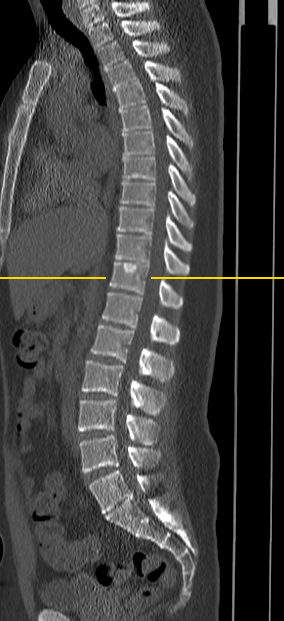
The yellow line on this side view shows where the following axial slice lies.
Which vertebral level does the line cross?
The slice is at T12.
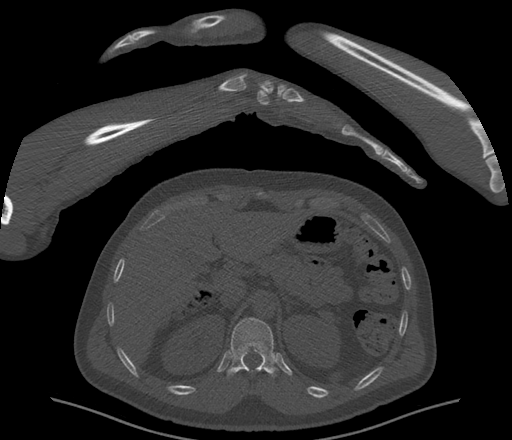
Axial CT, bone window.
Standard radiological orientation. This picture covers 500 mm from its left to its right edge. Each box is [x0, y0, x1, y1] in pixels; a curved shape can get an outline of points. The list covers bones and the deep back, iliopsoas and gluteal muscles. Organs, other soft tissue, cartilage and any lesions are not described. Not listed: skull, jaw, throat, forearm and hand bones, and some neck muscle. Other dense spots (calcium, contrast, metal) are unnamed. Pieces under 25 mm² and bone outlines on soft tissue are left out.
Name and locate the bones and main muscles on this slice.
Labeled structures:
- T12 vertebra: [228, 318, 276, 376]
- Left 7th rib: [363, 215, 390, 242]
- Left 8th rib: [401, 267, 410, 289]
- Left 9th rib: [398, 312, 407, 336]
- Left 10th rib: [354, 367, 382, 389]
- Left 11th rib: [308, 386, 327, 397]
- Left 12th rib: [276, 354, 291, 374]
- Right 7th rib: [141, 210, 163, 228]
- Right 8th rib: [114, 260, 123, 282]
- Right 9th rib: [107, 303, 113, 325]
- Right 10th rib: [118, 347, 137, 376]
- Right 11th rib: [169, 386, 194, 394]
- Right 12th rib: [218, 351, 231, 371]
- Left humerus: [486, 155, 503, 191]
- Right humerus: [1, 196, 13, 225]
- Left deep back muscles: [258, 377, 316, 411]
- Right deep back muscles: [191, 375, 247, 409]